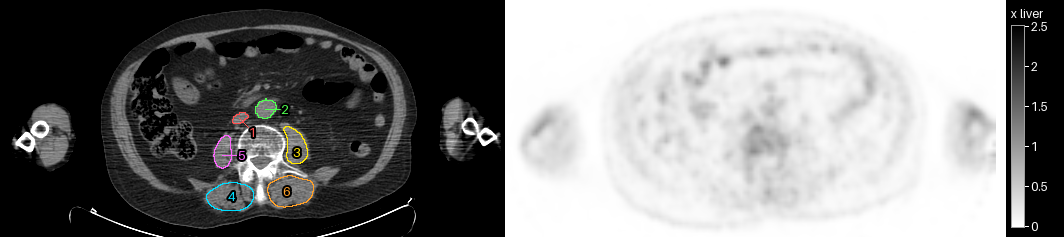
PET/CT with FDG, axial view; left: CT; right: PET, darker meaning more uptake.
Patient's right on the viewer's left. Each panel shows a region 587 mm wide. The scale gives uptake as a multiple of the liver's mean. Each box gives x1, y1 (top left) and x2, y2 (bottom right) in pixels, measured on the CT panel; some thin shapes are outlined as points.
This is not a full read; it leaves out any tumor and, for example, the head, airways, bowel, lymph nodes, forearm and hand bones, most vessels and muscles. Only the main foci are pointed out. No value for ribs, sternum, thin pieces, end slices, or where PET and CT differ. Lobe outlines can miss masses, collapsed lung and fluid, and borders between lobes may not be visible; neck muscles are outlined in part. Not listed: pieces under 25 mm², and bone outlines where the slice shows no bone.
The slice passes through the abdomen.
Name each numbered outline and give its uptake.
1: inferior vena cava
2: aorta, mean uptake 0.6 times the liver's
3: left psoas, mean uptake 0.3 times the liver's
4: right deep back muscles, mean uptake 0.3 times the liver's
5: right psoas, mean uptake 0.3 times the liver's
6: left deep back muscles, mean uptake 0.3 times the liver's
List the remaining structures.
Vertebrae (parts of two levels): x1=236 y1=125 x2=306 y2=186 and x1=263 y1=171 x2=271 y2=178 and x1=245 y1=172 x2=252 y2=181 and x1=255 y1=187 x2=264 y2=200; mean uptake 0.8 times the liver's